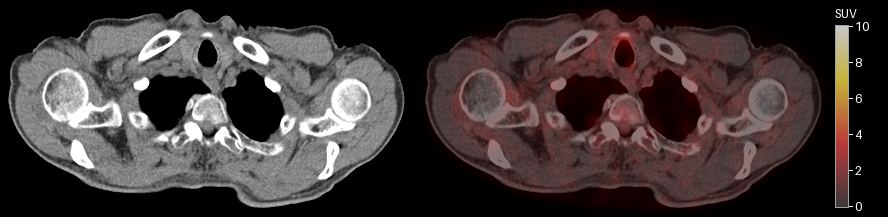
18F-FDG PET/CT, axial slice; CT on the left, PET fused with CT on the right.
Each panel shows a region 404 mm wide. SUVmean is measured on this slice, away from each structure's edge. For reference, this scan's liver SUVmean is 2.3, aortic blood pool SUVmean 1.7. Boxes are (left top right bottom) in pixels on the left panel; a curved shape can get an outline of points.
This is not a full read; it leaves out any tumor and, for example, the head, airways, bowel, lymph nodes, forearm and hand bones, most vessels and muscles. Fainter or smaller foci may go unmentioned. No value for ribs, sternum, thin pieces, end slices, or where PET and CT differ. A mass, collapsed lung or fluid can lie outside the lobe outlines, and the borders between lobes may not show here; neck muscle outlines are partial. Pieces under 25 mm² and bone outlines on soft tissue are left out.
Level of the thoracic inlet.
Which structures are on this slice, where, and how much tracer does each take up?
Structures:
Left upper lobe: (224 71 281 139); SUVmean 0.6, well below the liver
Right upper lobe: (141 77 207 128); SUVmean 0.6, well below the liver
Left thyroid lobe: (218 48 231 68)
Right thyroid lobe: (182 43 198 65)
Left deep back muscles: (208 146 237 168); SUVmean 0.8
Right deep back muscles: (171 142 200 167); SUVmean 0.9
Left clavicle: (233 36 268 63); SUVmean 0.6
Right clavicle: (139 29 181 60); SUVmean 0.7
Left humerus: (331 79 369 122); SUVmean 0.3
Right humerus: (42 69 88 121); SUVmean 0.4
Left scapula: outline 329,107 342,119 355,124 333,136 338,152 330,175 320,179 326,163 326,144 323,139 301,131 298,123 301,118 323,116; SUVmean 0.6
Right scapula: (66 102 121 128) and (71 140 92 168); SUVmean 0.8
Vertebrae (parts of two levels): (193 95 226 122) and (173 123 201 145) and (216 128 241 153); SUVmean 1.4
Right ribs: (134 79 149 90) and (130 112 149 127) and (159 134 169 139)
Left ribs: (265 79 280 91) and (281 115 293 133) and (233 130 281 154)